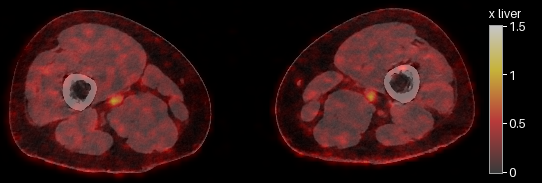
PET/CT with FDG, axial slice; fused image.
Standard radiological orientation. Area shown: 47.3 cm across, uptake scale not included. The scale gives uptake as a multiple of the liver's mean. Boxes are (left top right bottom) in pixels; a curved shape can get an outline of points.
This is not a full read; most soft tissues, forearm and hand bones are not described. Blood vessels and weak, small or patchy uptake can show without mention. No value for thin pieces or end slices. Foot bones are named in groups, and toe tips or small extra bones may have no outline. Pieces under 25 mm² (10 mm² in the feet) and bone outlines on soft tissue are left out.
The slice passes through the thighs.
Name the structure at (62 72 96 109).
Right femur, about 0.1 x liver.
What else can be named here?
Left femur: (384 62 420 101); about 0.1 x liver